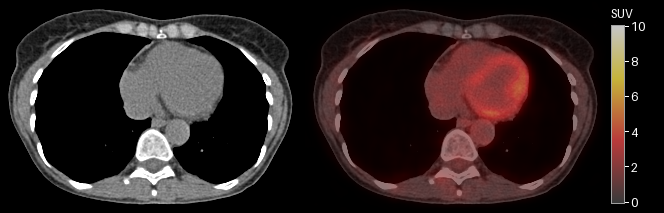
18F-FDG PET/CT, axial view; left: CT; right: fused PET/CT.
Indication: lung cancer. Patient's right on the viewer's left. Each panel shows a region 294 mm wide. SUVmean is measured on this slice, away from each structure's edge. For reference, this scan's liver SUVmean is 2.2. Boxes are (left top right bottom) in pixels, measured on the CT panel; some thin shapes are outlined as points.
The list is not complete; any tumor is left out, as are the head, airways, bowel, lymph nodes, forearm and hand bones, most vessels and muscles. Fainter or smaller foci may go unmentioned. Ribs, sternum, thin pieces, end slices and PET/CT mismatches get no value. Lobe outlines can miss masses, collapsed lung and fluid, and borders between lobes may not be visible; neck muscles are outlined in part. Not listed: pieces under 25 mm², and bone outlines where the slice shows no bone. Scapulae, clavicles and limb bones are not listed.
Thoracic level.
On this slice:
Left lower lobe: (174 80 267 182); SUVmean 0.4, well below the liver
Right lower lobe: (36 60 149 182); SUVmean 0.3, well below the liver
Right middle lobe: (56 33 148 83); SUVmean 0.3, well below the liver
Left upper lobe: outline 199,36 215,38 238,49 258,70 261,79 240,83 226,91 228,73 225,64 207,46 194,42 193,38; SUVmean 0.3, well below the liver
Myocardium: outline 202,52 218,56 224,64 227,83 215,109 191,119 169,108 163,100 162,90 180,64; SUVmean 3.2, above the liver
Right atrium: (119 69 155 111); SUVmean 1.8, below the liver
Left ventricle: (171 60 219 111); SUVmean 2.7, above the liver
Right ventricle: (139 43 201 91); SUVmean 1.9, similar to the liver
Aorta: (165 120 188 145); SUVmean 1.9, similar to the liver
Inferior vena cava: (123 103 150 119)
Left deep back muscles: (159 178 208 199); SUVmean 0.9
Right deep back muscles: (106 180 148 197); SUVmean 1.2
Vertebra: (135 131 171 160) and (123 169 174 183); SUVmean 1.4
Right ribs: (52 40 71 55) and (34 69 42 82) and (31 90 36 103) and (31 113 35 129) and (37 143 48 165) and (69 180 90 188)
Left ribs: (240 49 255 63) and (262 73 270 83) and (266 92 272 103) and (268 115 272 128) and (256 146 265 165) and (217 180 238 188)